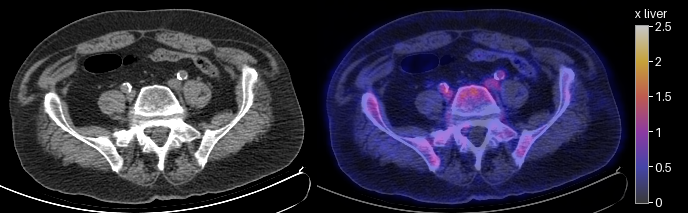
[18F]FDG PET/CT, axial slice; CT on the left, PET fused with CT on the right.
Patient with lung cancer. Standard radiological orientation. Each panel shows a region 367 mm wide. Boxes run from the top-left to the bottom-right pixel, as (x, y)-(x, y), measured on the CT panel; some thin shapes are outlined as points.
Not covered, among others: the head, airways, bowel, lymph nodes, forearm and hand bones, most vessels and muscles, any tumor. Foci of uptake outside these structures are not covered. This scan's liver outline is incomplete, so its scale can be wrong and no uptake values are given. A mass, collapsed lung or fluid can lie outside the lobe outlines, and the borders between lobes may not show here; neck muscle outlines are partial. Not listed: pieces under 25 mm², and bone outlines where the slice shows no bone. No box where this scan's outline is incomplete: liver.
The slice passes through the pelvis.
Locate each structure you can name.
Anatomy:
- Left iliac artery: (177, 70)-(187, 79)
- Right iliac artery: (121, 83)-(130, 91)
- Left iliac vein: (167, 78)-(180, 91)
- Right iliac vein: (126, 91)-(134, 100)
- Left deep back muscles: (168, 152)-(195, 181)
- Right deep back muscles: (125, 151)-(156, 183)
- Left gluteus medius: outline (260, 87) (265, 89) (269, 98) (270, 119) (266, 128) (236, 152) (223, 158) (213, 158) (215, 146) (254, 106)
- Right gluteus medius: (37, 120)-(106, 169)
- Left psoas: (182, 80)-(209, 106)
- Left iliacus: outline (239, 82) (242, 91) (241, 106) (232, 118) (212, 128) (210, 122) (215, 116) (234, 107) (236, 86)
- Right psoas: (100, 91)-(124, 115)
- Right iliacus: (80, 127)-(102, 135)
- Left ilium: outline (245, 66) (256, 73) (251, 105) (216, 141) (202, 166) (195, 154) (205, 133) (229, 124) (241, 109)
- Right ilium: outline (50, 92) (57, 96) (64, 119) (73, 130) (89, 138) (105, 137) (112, 144) (122, 160) (117, 172) (97, 149) (64, 130) (51, 118) (44, 103) (45, 96)
- Sacrum: outline (172, 118) (178, 118) (193, 128) (199, 133) (199, 137) (169, 145) (162, 161) (153, 147) (140, 143) (135, 136) (125, 146) (116, 143) (115, 133) (128, 131) (141, 122)
- Vertebra: (135, 85)-(182, 115) and (143, 146)-(149, 151)